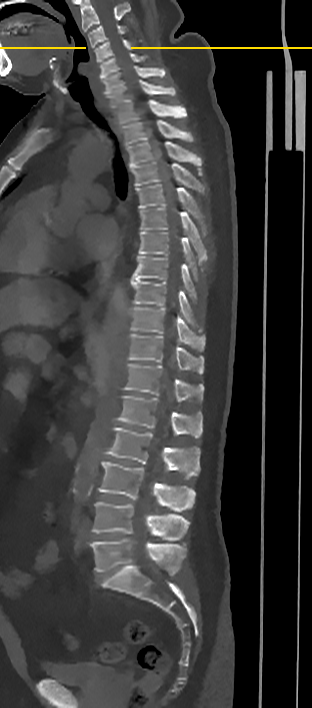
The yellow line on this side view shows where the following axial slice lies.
Level: C4.
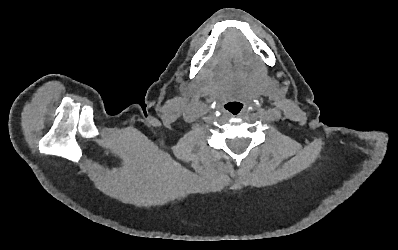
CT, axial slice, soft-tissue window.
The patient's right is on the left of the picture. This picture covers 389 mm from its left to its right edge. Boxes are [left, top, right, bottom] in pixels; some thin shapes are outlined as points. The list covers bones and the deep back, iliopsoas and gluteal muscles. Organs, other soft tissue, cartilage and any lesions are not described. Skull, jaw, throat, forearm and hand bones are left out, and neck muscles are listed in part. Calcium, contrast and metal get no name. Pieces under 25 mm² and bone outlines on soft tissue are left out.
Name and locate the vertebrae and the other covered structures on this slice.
| Structure | Location |
|---|---|
| C4 | outline 237,122 246,125 259,122 267,126 264,130 252,127 247,138 224,139 227,149 238,159 212,147 208,132 214,123 224,126 and [249, 136, 265, 150] |
| right clavicle | [77, 105, 101, 136] |
| right scapula | [39, 97, 82, 167] |